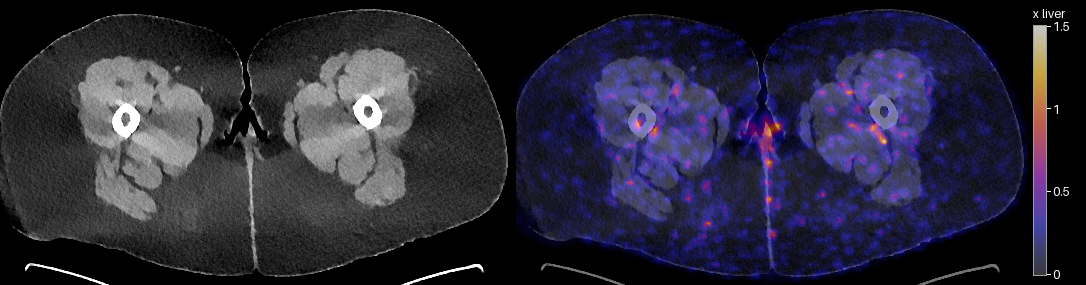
[18F]FDG PET/CT, axial view; left: CT; right: fused PET/CT.
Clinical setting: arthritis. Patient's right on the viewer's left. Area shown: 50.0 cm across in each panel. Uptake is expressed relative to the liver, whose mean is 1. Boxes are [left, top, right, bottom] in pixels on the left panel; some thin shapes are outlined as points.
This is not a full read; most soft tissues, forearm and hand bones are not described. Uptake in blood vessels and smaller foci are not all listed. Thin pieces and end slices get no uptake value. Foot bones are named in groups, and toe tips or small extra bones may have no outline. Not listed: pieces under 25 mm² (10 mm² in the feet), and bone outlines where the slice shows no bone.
The slice passes through the thighs.
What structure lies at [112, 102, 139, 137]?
Right femur, mean uptake 0.3 times the liver's.
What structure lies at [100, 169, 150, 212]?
Right gluteus maximus, mean uptake 0.2 times the liver's.
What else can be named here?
Left gluteus maximus: [366, 158, 397, 203]; mean uptake 0.2 times the liver's
Left femur: [353, 94, 381, 128]; mean uptake 0.1 times the liver's